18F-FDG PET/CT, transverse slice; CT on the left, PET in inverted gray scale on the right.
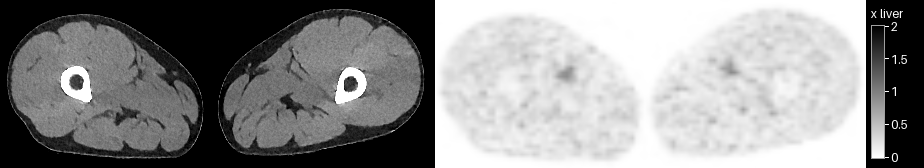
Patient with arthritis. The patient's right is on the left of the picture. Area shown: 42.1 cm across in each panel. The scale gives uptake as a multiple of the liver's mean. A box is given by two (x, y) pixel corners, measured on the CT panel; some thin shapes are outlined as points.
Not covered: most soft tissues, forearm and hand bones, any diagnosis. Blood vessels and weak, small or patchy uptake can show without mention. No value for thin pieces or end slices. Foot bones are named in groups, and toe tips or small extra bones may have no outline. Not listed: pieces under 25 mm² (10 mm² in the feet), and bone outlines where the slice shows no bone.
Thigh level.
[{"structure": "left femur", "location": "(335, 66)-(366, 103)", "uptake": "mean uptake 0.1 times the liver's"}, {"structure": "right femur", "location": "(60, 64)-(91, 102)", "uptake": "mean uptake 0.1 times the liver's"}]